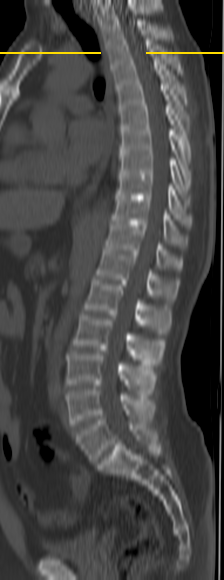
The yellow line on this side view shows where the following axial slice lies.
The slice is at T3.
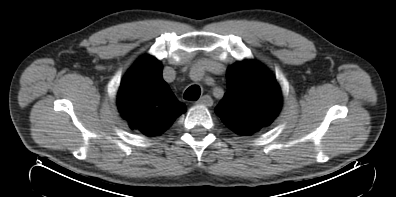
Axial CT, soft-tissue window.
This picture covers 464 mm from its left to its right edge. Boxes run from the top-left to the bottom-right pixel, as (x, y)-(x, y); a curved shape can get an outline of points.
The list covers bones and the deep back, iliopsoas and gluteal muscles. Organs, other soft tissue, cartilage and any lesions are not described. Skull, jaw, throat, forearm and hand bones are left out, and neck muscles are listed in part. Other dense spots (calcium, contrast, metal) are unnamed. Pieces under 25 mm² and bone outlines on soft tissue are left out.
T3 vertebra at (185, 106)-(212, 128) and outline (183, 136) (190, 137) (196, 142) (213, 137) (214, 139) (202, 150) (199, 158) (195, 150) (181, 138). The part of T4 is at (205, 134)-(213, 138). The left 1st rib is at (237, 42)-(251, 58). The left 2nd rib is at (276, 68)-(288, 94). Left 3rd rib at (255, 127)-(280, 144). The right 1st rib is at (149, 43)-(162, 58). Right 2nd rib at (108, 72)-(119, 96). Right 3rd rib at (119, 132)-(147, 146). Sternum: (174, 32)-(226, 51). Left clavicle: (220, 52)-(227, 58). Right clavicle: (173, 54)-(179, 60). The left scapula is at outline (336, 104) (344, 105) (347, 111) (344, 117) (330, 122) (322, 137) (320, 146) (327, 156) (326, 160) (318, 159) (319, 151) (316, 152) (314, 147) (316, 149) (317, 145) (310, 138) (295, 142) (289, 147) (266, 150) (273, 143) (289, 142) (294, 137) (298, 139) (311, 132) (328, 109). Right scapula: outline (63, 98) (72, 103) (77, 118) (89, 131) (112, 134) (129, 148) (129, 152) (116, 143) (104, 139) (96, 141) (94, 137) (87, 140) (84, 157) (75, 156) (74, 152) (80, 147) (78, 138) (82, 136) (67, 112) (55, 110) (54, 102). The left deep back muscles are at (204, 146)-(232, 167). The right deep back muscles are at (164, 144)-(194, 167).